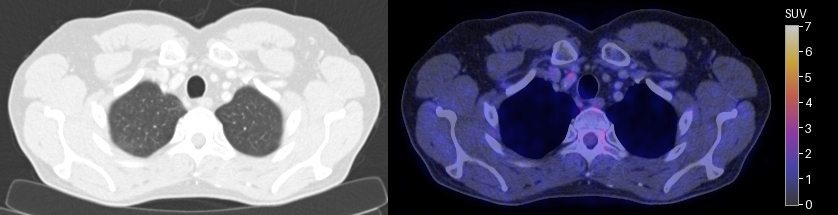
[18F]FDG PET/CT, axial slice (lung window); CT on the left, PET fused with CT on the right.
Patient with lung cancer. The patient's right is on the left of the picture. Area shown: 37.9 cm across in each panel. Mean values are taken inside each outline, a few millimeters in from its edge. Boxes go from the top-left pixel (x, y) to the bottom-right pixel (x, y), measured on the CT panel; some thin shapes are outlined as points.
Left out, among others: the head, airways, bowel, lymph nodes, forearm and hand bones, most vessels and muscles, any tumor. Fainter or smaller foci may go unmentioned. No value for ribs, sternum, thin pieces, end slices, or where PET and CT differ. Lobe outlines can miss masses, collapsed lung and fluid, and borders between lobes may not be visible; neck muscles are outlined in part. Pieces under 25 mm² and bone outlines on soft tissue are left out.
Level of the thoracic inlet.
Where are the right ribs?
At (114, 70) to (142, 95) and (92, 104) to (105, 126) and (172, 125) to (183, 141) and (94, 134) to (111, 153).
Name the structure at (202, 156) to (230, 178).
Left deep back muscles, SUVmean 1.0.
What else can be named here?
Right clavicle: (159, 41) to (183, 63); SUVmean 0.8
Right scapula: outline (46, 107) (63, 114) (65, 142) (77, 156) (101, 167) (113, 189) (95, 168) (84, 162) (74, 161) (67, 177) (55, 171) (54, 168) (64, 161) (64, 151) (58, 123) (44, 113); SUVmean 0.9
Left ribs: (254, 79) to (279, 100) and (286, 111) to (299, 133) and (214, 126) to (231, 151) and (274, 142) to (293, 160)
Left scapula: outline (340, 110) (344, 115) (330, 123) (328, 139) (320, 154) (320, 163) (330, 172) (317, 178) (310, 165) (301, 166) (274, 191) (273, 184) (283, 173) (316, 152) (325, 138) (325, 116)
Left upper lobe: (215, 85) to (282, 157); SUVmean 0.6
Vertebrae (parts of two levels): (183, 108) to (216, 129) and outline (189, 130) (210, 131) (214, 143) (224, 148) (230, 157) (225, 160) (217, 153) (208, 152) (195, 160) (184, 150) (168, 155) (172, 147) (185, 140); SUVmean 1.6
Right upper lobe: (108, 81) to (185, 157); SUVmean 0.6
Left clavicle: (211, 44) to (237, 65); SUVmean 1.1
Right deep back muscles: (158, 154) to (191, 177); SUVmean 1.1